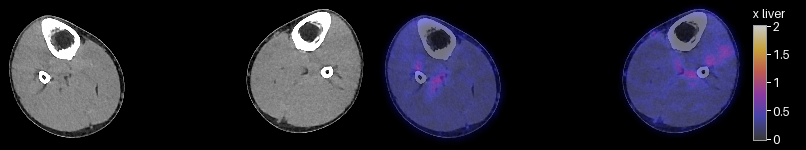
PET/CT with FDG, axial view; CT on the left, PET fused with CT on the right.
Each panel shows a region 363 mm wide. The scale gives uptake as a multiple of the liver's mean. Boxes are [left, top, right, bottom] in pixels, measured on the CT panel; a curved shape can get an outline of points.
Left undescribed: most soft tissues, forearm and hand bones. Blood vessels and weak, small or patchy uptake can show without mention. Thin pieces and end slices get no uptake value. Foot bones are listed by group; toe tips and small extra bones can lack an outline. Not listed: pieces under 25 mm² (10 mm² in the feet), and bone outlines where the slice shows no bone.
Lower legs.
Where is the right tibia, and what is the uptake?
At [42, 17, 79, 61]; about 0.1 x liver.
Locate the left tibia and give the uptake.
At [292, 11, 331, 51]; about 0.1 x liver.
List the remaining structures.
Left fibula: [321, 66, 332, 77]
Right fibula: [39, 71, 50, 84]